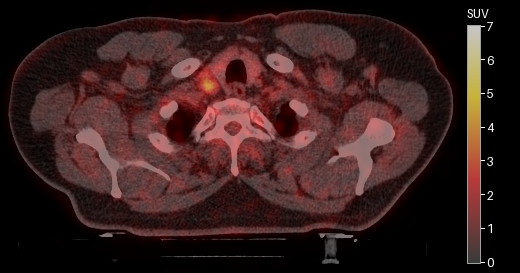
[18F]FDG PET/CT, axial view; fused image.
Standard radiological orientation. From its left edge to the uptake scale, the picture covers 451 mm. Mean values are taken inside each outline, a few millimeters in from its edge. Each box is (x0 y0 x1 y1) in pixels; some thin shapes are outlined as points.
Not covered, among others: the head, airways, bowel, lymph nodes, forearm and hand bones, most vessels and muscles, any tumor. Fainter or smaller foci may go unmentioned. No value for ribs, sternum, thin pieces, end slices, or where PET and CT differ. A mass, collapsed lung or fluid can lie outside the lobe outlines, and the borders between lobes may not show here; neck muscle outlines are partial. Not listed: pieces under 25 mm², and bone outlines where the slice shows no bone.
Lower neck and top of the chest.
Upper lobe of the left lung: (277 106 294 134). Upper lobe of the right lung: (169 112 191 139). Left lobe of the thyroid, (236 51 261 85), mean SUV 1.7. Right lobe of the thyroid, (212 49 235 83), mean SUV 1.8. Left paraspinal muscles, (240 140 270 171), mean SUV 1.2. Right paraspinal muscles (198 140 230 174): mean SUV 1.1. The left clavicle is at (266 54 293 72), mean SUV 1.0. The right clavicle is at (171 58 199 77), mean SUV 1.1. Left scapula outline 373,118 389,123 394,134 389,142 375,146 369,152 371,170 362,192 357,194 359,167 356,160 339,157 331,162 330,159 339,153 336,146 355,140: mean SUV 0.9. Right scapula outline 88,125 99,133 108,151 119,162 151,163 164,173 163,177 137,180 123,177 118,171 120,196 113,196 110,172 98,152 76,138 79,130: mean SUV 0.8. The vertebrae (parts of two levels) are at (214 98 250 108) and outline 241,115 246,115 251,125 270,139 264,142 259,137 244,137 236,147 237,173 234,174 229,143 222,137 212,137 206,142 200,140 214,128 218,117. Right ribs: (161 103 177 117) and (194 108 213 139) and (149 134 174 151). Left ribs: (289 101 307 116) and (251 107 276 139) and (284 132 314 146).
Focal uptake in the lower neck or upper chest, right of the midline, at (205 83 210 88): SUV up to 4.2 here.